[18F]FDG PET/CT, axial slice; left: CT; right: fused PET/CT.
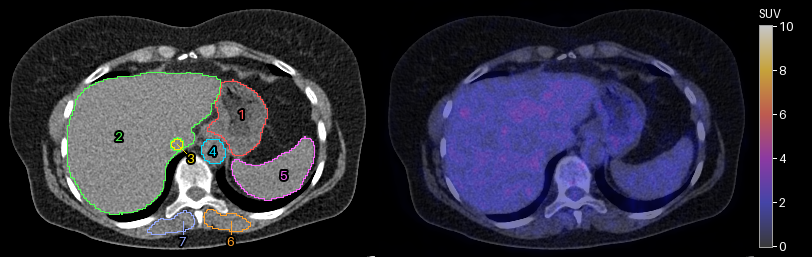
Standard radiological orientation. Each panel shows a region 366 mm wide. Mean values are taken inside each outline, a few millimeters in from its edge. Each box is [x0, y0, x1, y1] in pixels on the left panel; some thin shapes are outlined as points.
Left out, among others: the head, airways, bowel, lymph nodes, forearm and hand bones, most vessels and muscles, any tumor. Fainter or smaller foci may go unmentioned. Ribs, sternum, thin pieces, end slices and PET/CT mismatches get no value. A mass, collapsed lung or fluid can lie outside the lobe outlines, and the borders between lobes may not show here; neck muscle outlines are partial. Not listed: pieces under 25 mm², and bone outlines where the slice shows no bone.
Lower chest and upper abdomen.
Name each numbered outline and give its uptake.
1: stomach, SUVmean 1.7
2: liver, SUVmean 2.0
3: inferior vena cava
4: aorta, SUVmean 1.4
5: spleen, SUVmean 1.6
6: left deep back muscles, SUVmean 0.8
7: right deep back muscles, SUVmean 1.1
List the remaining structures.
Left lower lobe: outline 220,170 225,183 235,193 251,201 277,201 307,186 279,208 249,211 227,197 221,189 217,180
Right lower lobe: outline 180,155 174,165 168,191 154,211 134,220 117,220 111,217 133,215 154,204 166,189 169,164
Left upper lobe: [271, 65, 282, 74]
Vertebrae (parts of two levels): [166, 156, 226, 217] and [195, 212, 202, 223]; SUVmean 1.9
Right ribs: [86, 67, 105, 81] and [64, 101, 73, 115] and [61, 138, 65, 155] and [66, 176, 80, 200] and [115, 218, 153, 228]
Left ribs: [274, 61, 293, 74] and [306, 87, 316, 101] and [318, 121, 325, 138] and [312, 161, 323, 183] and [252, 209, 285, 218]